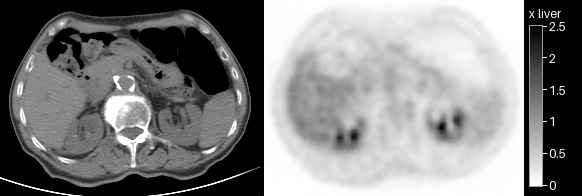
PET/CT with FDG, axial view; CT on the left, PET in inverted gray scale on the right.
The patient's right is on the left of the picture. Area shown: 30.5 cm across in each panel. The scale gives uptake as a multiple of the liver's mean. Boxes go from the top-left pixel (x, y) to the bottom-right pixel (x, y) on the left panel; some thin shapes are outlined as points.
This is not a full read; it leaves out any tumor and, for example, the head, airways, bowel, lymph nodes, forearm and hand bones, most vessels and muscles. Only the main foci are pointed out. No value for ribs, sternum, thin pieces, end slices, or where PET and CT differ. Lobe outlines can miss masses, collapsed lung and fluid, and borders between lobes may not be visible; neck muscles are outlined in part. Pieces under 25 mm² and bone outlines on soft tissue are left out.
The slice passes through the abdomen.
On this slice:
Left kidney: (158, 104) to (201, 144); about 1.3 x liver
Right kidney: (65, 114) to (102, 152); about 1.5 x liver
Liver: (24, 52) to (85, 148); here 1.0 times the whole liver's mean
Pancreas: (92, 56) to (124, 76); about 0.6 x liver
Spleen: (199, 90) to (234, 147); about 0.7 x liver
Stomach with its contents: outline (127, 48) (142, 52) (142, 57) (148, 63) (157, 62) (175, 70) (178, 78) (159, 83) (148, 74) (140, 59)
Aorta: (116, 75) to (135, 89); about 0.8 x liver
IVC: (92, 80) to (108, 99); about 0.8 x liver
Left paraspinal muscles: (138, 146) to (192, 168); about 0.3 x liver
Right paraspinal muscles: (76, 149) to (128, 173); about 0.4 x liver
Vertebra: (111, 97) to (155, 166); about 0.6 x liver
Right ribs: (26, 57) to (32, 70) and (17, 83) to (21, 95) and (20, 109) to (24, 123) and (32, 137) to (44, 149) and (58, 157) to (72, 162)
Left ribs: (220, 49) to (227, 59) and (232, 68) to (237, 78) and (237, 91) to (241, 102) and (229, 121) to (236, 134) and (203, 148) to (215, 153)
Increased uptake in or close to the left kidney lies at (174, 123) to (180, 131); peak above the display maximum of 2.5 x liver. On PET there is increased uptake at (87, 133) to (92, 139), in or next to the right kidney (up to 2.3 x liver).